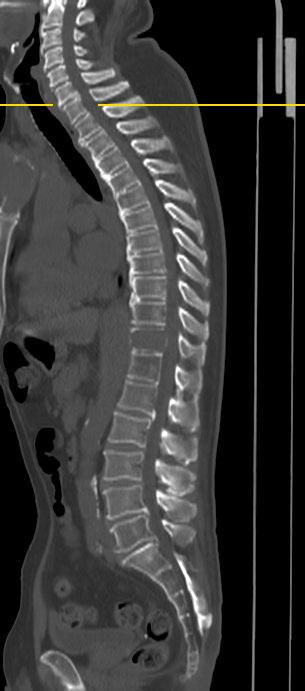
The yellow line on this side view shows where the following axial slice lies.
Level: C7.
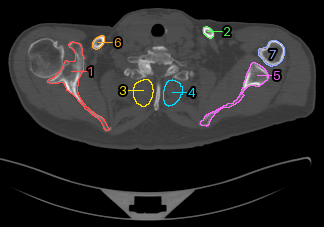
CT, axial slice, bone window.
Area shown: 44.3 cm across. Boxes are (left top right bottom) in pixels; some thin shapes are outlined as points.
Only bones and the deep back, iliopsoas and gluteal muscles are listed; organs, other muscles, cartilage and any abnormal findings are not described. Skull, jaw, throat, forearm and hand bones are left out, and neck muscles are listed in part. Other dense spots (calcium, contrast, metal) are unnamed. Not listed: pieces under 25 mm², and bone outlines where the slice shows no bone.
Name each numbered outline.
1: right scapula
2: left clavicle
3: right deep back muscles
4: left deep back muscles
5: left scapula
6: right clavicle
7: left humerus
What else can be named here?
Part of C6: (153 46 166 49)
C7 vertebra: (128 53 186 76)
Part of T1: (131 69 144 79) and (154 84 160 110) and (174 70 187 80)
Left 1st rib: (187 72 193 75)
Right 1st rib: (124 68 131 75)
Right humerus: (28 38 64 78)